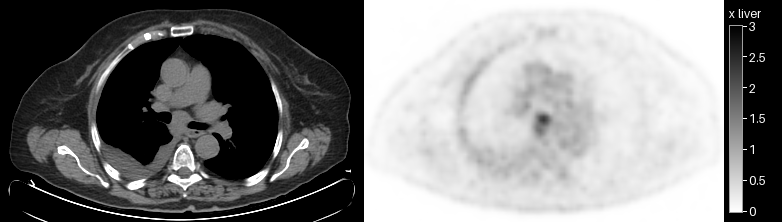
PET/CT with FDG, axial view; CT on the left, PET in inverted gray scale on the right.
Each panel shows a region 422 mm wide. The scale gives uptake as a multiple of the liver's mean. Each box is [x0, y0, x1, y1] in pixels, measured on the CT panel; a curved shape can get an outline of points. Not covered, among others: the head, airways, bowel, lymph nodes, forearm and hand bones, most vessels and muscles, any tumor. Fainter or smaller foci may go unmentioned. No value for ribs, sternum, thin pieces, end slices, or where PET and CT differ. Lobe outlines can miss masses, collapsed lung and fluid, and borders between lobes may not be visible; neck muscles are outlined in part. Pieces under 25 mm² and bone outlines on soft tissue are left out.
Chest.
Structures:
- Lower lobe of the left lung: [204, 129, 276, 178]; about 0.3 x liver
- Lower lobe of the right lung: outline 163,125 171,139 156,149 148,164 143,165 125,152 137,154 142,151
- Upper lobe of the left lung: [181, 36, 276, 131]; about 0.2 x liver
- Upper lobe of the right lung: [97, 38, 180, 153]; about 0.3 x liver
- Aorta: [161, 59, 187, 86] and [195, 134, 219, 159]; about 0.8 x liver
- Pulmonary artery: [171, 67, 208, 106] and [219, 124, 230, 136] and [200, 108, 209, 118]; about 0.8 x liver
- Left paraspinal muscles: [189, 182, 218, 196]; about 0.4 x liver
- Right paraspinal muscles: [150, 183, 180, 196]; about 0.4 x liver
- Left scapula: [271, 139, 307, 180]
- Right scapula: outline 60,146 66,146 71,150 84,169 98,175 108,185 105,186 96,176 84,171 79,166 75,157 71,154 61,154 58,151
- Sternum: [170, 26, 193, 36]
- Vertebra: [173, 145, 194, 169] and [168, 175, 201, 188]; about 0.8 x liver
- Right ribs: outline 126,48 130,51 115,64 98,87 102,75 and [92, 127, 99, 151] and [105, 165, 119, 179] and [129, 179, 144, 188]
- Left ribs: [272, 85, 281, 112] and [273, 133, 281, 157] and [246, 171, 266, 185]
A focus of increased uptake lies in the chest, near the midline, at [171, 114, 186, 134]; up to 2.3 x liver.